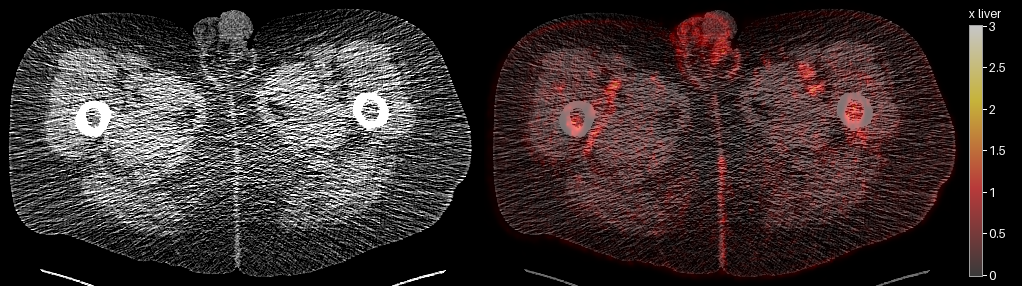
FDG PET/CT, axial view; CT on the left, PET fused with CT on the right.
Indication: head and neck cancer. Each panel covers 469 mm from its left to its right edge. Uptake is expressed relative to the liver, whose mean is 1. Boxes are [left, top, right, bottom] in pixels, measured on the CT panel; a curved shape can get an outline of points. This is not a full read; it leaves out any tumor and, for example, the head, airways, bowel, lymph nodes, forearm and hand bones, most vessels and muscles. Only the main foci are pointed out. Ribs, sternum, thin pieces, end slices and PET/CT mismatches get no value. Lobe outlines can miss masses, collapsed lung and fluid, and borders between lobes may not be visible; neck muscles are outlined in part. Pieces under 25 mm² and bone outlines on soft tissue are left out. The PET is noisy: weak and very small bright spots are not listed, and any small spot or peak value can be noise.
Level of the upper thighs, below the pelvic bones.
Left gluteus maximus [286, 148, 388, 228]: mean uptake 0.3 times the liver's. Right gluteus maximus, [88, 172, 175, 228], mean uptake 0.3 times the liver's. The left femur is at [352, 92, 388, 129], mean uptake 0.7 times the liver's. The right femur is at [74, 100, 110, 136], mean uptake 0.5 times the liver's.